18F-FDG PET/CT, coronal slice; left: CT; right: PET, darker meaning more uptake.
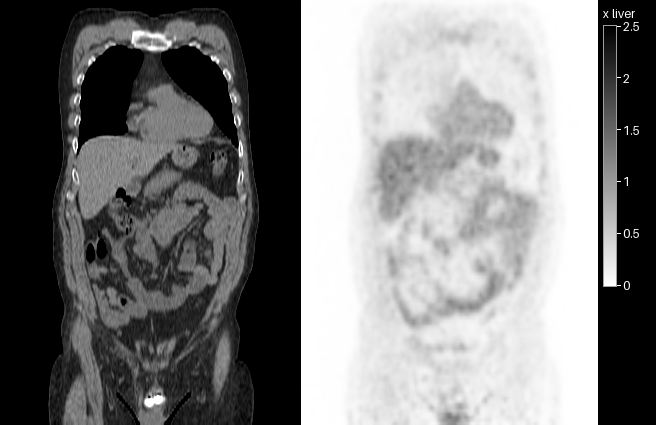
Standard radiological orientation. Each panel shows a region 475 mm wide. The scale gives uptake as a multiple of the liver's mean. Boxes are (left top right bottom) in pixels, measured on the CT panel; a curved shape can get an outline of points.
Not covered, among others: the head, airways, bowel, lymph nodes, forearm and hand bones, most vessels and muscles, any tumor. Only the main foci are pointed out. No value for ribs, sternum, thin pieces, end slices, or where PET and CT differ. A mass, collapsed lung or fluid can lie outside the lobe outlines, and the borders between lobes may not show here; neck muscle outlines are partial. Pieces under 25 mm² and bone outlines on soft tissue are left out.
The plane lies in the front part of the trunk.
| Structure | Location | Uptake |
|---|---|---|
| liver | (79 137 179 218) | here 1.0 times the whole liver's mean |
| right middle lobe | (79 100 128 143) | mean uptake 0.2 times the liver's |
| left upper lobe | outline 182,47 192,47 193,50 197,50 200,56 206,56 207,59 210,59 213,65 217,66 218,71 221,72 226,84 226,93 231,103 232,124 235,128 237,146 233,143 232,137 228,136 219,127 212,112 199,99 195,99 191,93 187,93 184,87 177,83 175,78 167,71 166,66 163,65 163,53 181,50 | mean uptake 0.2 times the liver's |
| right upper lobe | (81 47 142 105) | mean uptake 0.2 times the liver's |
| pancreas | (143 169 180 196) | mean uptake 0.5 times the liver's |
| stomach | (172 147 197 168) | mean uptake 0.9 times the liver's |
| myocardium | (173 100 213 140) | mean uptake 0.7 times the liver's |
| right atrium | (127 103 136 111) | - |
| left ventricle | (184 109 207 133) | mean uptake 0.8 times the liver's |
| right ventricle | (140 84 183 143) | mean uptake 0.8 times the liver's |
| right iliopsoas | (84 334 88 343) | - |
| sternum | (132 31 170 52) | - |
| right ribs | (105 44 112 49) and (89 56 94 65) and (78 75 83 83) and (75 94 79 102) and (75 116 79 124) and (72 137 77 152) and (72 169 78 183) | - |
| left ribs | (190 44 198 49) and (211 56 218 61) and (223 69 229 80) and (230 94 235 102) and (234 116 240 127) and (238 141 242 155) and (238 172 243 183) | - |